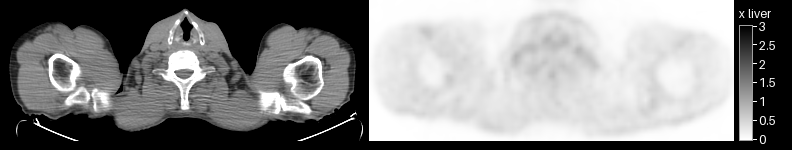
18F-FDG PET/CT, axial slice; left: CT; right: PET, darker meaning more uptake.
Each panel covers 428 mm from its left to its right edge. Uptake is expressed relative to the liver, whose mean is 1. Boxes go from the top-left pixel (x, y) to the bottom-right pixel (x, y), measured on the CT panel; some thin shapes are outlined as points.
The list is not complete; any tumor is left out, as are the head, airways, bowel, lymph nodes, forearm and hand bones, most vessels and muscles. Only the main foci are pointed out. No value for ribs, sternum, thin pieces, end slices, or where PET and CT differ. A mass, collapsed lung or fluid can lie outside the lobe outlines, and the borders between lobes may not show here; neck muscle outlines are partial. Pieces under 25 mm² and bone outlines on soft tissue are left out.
The slice passes through the lower neck.
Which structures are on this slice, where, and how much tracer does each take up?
| Structure | Location | Uptake |
|---|---|---|
| left deep back muscles (part) | (191, 84) to (210, 105) | mean uptake 0.3 times the liver's |
| right deep back muscles (part) | (152, 83) to (177, 104) | mean uptake 0.4 times the liver's |
| left clavicle | (261, 92) to (280, 112) | - |
| right clavicle | (92, 89) to (107, 106) | - |
| left humerus | (285, 56) to (322, 100) | mean uptake 0.1 times the liver's |
| right humerus | (49, 53) to (79, 92) | mean uptake 0.2 times the liver's |
| left scapula | (280, 94) to (309, 112) | - |
| right scapula | (66, 87) to (89, 104) | - |
| cervical vertebrae (parts of two levels) | (172, 51) to (193, 57) and outline (192, 55) (197, 59) (200, 68) (212, 67) (214, 71) (190, 86) (187, 92) (188, 108) (183, 109) (179, 87) (153, 70) (161, 69) (170, 57) | - |